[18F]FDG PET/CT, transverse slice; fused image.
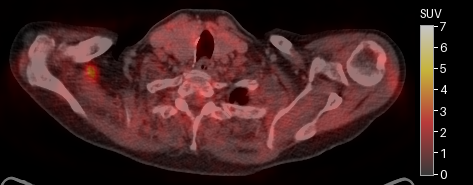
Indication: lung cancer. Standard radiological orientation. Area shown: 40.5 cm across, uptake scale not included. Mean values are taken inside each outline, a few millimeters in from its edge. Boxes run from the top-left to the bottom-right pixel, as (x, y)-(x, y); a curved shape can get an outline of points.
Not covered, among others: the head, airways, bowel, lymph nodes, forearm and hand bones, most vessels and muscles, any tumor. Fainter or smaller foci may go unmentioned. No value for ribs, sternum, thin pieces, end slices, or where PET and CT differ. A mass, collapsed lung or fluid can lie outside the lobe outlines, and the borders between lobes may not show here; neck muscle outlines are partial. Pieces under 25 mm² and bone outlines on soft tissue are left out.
Lower neck and top of the chest.
Left upper lobe at (231, 89)-(244, 102). Left thyroid lobe: (214, 32)-(227, 58) and (198, 25)-(201, 35). Right thyroid lobe, (174, 25)-(197, 60), SUVmean about 1.4. Left deep back muscles, (200, 119)-(228, 147), SUVmean about 1.2. The right deep back muscles are at (163, 114)-(190, 142), SUVmean about 1.1. Left clavicle at (270, 35)-(291, 54). Right clavicle (57, 37)-(111, 61): SUVmean about 0.9. The left humerus is at (346, 41)-(385, 86), SUVmean about 0.9. Left scapula, outline (318, 56) (328, 63) (340, 64) (347, 85) (322, 73) (316, 74) (316, 85) (311, 92) (315, 90) (306, 101) (321, 91) (324, 101) (292, 134) (289, 132) (283, 136) (278, 130) (296, 110) (282, 116) (277, 122) (274, 146) (270, 148) (272, 116) (305, 91) (311, 64) and outline (330, 92) (337, 94) (341, 102) (319, 116) (311, 135) (296, 139) (294, 136) (297, 131) (316, 116), SUVmean about 0.9. Right scapula outline (41, 36) (54, 44) (48, 69) (61, 81) (83, 114) (75, 111) (56, 91) (31, 80) (29, 51): SUVmean about 0.8. Vertebrae (parts of three levels), (183, 69)-(210, 78) and (177, 82)-(213, 96) and (175, 99)-(190, 113) and (177, 99)-(185, 104) and (203, 102)-(228, 119) and (162, 106)-(174, 118) and (194, 116)-(201, 136) and (191, 140)-(194, 148), SUVmean about 1.7. Right rib at (148, 77)-(178, 91). Left ribs: (235, 80)-(256, 90) and (213, 82)-(226, 89) and (222, 103)-(265, 118).